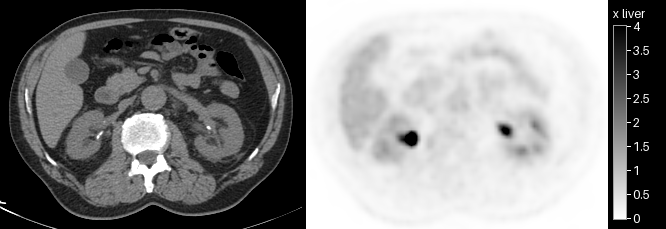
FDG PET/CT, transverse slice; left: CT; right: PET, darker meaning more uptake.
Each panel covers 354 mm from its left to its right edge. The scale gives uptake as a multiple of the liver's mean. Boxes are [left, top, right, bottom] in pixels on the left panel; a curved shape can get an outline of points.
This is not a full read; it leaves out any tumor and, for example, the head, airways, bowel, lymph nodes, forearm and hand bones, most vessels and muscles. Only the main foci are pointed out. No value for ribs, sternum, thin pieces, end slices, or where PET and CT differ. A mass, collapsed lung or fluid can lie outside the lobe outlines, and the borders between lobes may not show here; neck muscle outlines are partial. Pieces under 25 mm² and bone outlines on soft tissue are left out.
The slice passes through the abdomen.
On this slice:
Gallbladder: [64, 58, 89, 83]; about 0.4 x liver
Left kidney: [195, 102, 244, 158]; about 1.1 x liver
Right kidney: [65, 110, 103, 158]; about 1.2 x liver
Liver: [36, 32, 85, 146]; here 1.0 times the whole liver's mean
Pancreas: [108, 68, 144, 94]; about 0.7 x liver
Aorta: [141, 86, 166, 110]; about 0.8 x liver
IVC: [118, 99, 132, 109]
Left paraspinal muscles: [156, 166, 212, 201]; about 0.2 x liver
Right paraspinal muscles: [86, 172, 142, 203]; about 0.3 x liver
Left psoas muscle: [172, 127, 185, 156]
Right psoas muscle: [111, 130, 123, 163]
Vertebrae (parts of two levels): [123, 115, 165, 155] and [157, 156, 170, 170] and [128, 160, 138, 175] and [136, 163, 162, 191]
Right rib: [47, 157, 55, 165]
Left rib: [249, 149, 258, 159]
On PET there is increased uptake at [193, 124, 205, 136], in or next to the left kidney (peak above the display maximum of 4 x liver). On PET there is increased uptake at [92, 130, 111, 146], in or next to the right kidney (peak above the display maximum of 4 x liver).